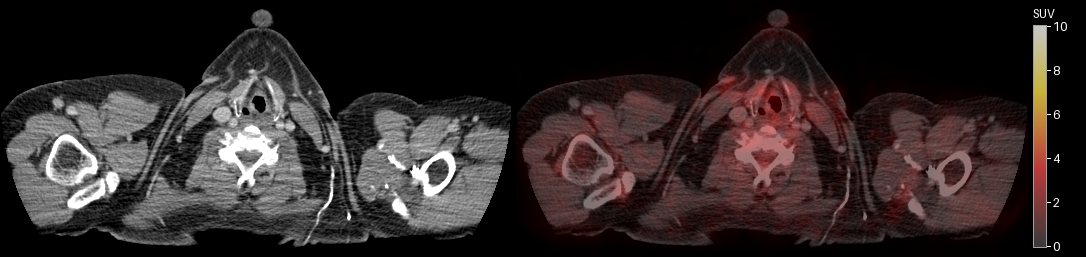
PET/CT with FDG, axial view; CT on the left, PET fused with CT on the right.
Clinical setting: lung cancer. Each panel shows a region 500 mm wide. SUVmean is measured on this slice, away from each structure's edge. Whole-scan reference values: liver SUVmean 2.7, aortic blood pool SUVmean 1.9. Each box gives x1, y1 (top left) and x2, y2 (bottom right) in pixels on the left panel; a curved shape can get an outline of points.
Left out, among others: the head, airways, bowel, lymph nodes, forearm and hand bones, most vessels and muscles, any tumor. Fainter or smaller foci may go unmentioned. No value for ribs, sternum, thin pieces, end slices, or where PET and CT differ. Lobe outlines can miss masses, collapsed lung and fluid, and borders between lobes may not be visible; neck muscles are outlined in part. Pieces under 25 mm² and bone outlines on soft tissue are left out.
Level of the middle cervical spine.
On this slice:
Right deep back muscles (part): x1=214 y1=172 x2=230 y2=188
Right clavicle: x1=105 y1=172 x2=118 y2=191
Left humerus: x1=413 y1=151 x2=454 y2=197; SUVmean 0.8
Right humerus: x1=46 y1=134 x2=96 y2=186; SUVmean 0.9
Left scapula: x1=393 y1=198 x2=408 y2=216
Right scapula: x1=69 y1=178 x2=105 y2=208; SUVmean 0.8
Cervical vertebrae (parts of two levels): x1=246 y1=126 x2=259 y2=133 and x1=218 y1=134 x2=277 y2=185; SUVmean 1.8